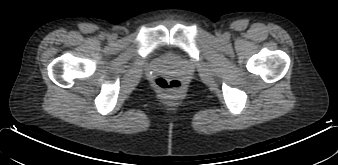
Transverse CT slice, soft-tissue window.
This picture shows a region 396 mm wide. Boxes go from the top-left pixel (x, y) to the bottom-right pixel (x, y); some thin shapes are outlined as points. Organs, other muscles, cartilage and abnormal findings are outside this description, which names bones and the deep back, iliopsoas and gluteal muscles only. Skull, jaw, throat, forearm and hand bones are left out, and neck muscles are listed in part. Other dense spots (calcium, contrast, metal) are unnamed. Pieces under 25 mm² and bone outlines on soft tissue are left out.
Pelvis.
The left pubis is at (171, 24) to (198, 60). Left ischium at (222, 84) to (246, 113). The right pubis is at (136, 25) to (168, 56). Right ischium at (95, 80) to (118, 114). Left femur: (246, 48) to (289, 82). The right femur is at (48, 53) to (95, 87). The left gluteus maximus is at (194, 83) to (292, 133). Right gluteus maximus: (46, 89) to (147, 132). The left iliopsoas muscle is at (235, 38) to (255, 54). Right iliopsoas muscle: (80, 36) to (100, 52).